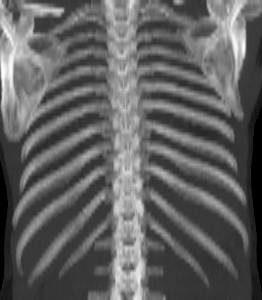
CT, coronal projection of the back half of the rib cage (maximum intensity).
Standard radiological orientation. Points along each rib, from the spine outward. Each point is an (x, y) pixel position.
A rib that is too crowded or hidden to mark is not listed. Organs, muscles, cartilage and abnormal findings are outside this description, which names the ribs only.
Right rib 1: (71, 17)
Right rib 2: (70, 26) (51, 34)
Right rib 3: (91, 33) (71, 41)
Right rib 4: (92, 52) (72, 57)
Right rib 5: (93, 70) (72, 74) (52, 86)
Right rib 6: (94, 89) (73, 93) (53, 104)
Right rib 7: (95, 105) (75, 114) (54, 126)
Right rib 8: (96, 126) (75, 138) (55, 152)
Right rib 9: (97, 151) (76, 165) (55, 178)
Right rib 10: (97, 173) (76, 191) (56, 205)
Right rib 11: (98, 200) (78, 222) (57, 245)
Right rib 12: (99, 230) (78, 253)
Left rib 1: (149, 7) (170, 9)
Left rib 2: (150, 16) (171, 20) (190, 21)
Left rib 3: (150, 35) (171, 37)
Left rib 4: (151, 49) (172, 53) (192, 60)
Left rib 5: (151, 68) (172, 70) (193, 77)
Left rib 6: (152, 87) (173, 89) (195, 96)
Left rib 7: (153, 105) (174, 109) (196, 118)
Left rib 8: (154, 126) (175, 135) (197, 144)
Left rib 9: (155, 147) (176, 157) (197, 167)
Left rib 10: (155, 169) (176, 184) (198, 195)
Left rib 11: (156, 198) (178, 218) (199, 236)
Left rib 12: (157, 228) (178, 248) (199, 271)